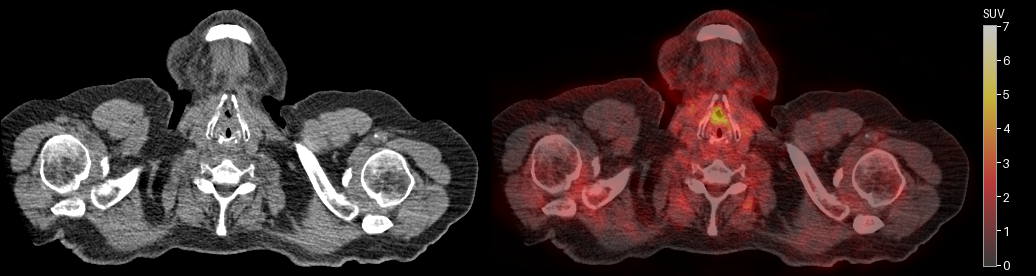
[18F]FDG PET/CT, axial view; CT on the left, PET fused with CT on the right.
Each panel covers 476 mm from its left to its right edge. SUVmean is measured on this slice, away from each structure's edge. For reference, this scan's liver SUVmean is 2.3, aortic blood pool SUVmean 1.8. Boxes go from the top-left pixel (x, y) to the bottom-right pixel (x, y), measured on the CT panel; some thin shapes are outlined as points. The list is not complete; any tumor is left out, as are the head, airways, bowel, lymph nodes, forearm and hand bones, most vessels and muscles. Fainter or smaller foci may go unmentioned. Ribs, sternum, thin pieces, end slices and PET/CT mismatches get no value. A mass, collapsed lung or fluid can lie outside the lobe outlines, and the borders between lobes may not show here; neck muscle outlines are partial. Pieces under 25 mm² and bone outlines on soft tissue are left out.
Level of the lower cervical spine.
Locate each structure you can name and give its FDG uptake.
[{"structure": "left deep back muscles (part)", "location": "(231, 196) to (260, 226)", "uptake": "SUVmean 1.4"}, {"structure": "right deep back muscles (part)", "location": "(180, 191) to (214, 221)", "uptake": "SUVmean 1.6"}, {"structure": "left clavicle", "location": "outline (295, 142) (309, 149) (337, 193) (357, 203) (358, 210) (352, 217) (335, 213) (323, 202) (297, 153)", "uptake": "SUVmean 1.2"}, {"structure": "right clavicle", "location": "(91, 166) to (141, 207)", "uptake": "SUVmean 1.7"}, {"structure": "left humerus", "location": "(361, 150) to (413, 208)", "uptake": "SUVmean 1.1"}, {"structure": "right humerus", "location": "(40, 134) to (90, 193)", "uptake": "SUVmean 1.1"}, {"structure": "left scapula", "location": "(363, 214) to (391, 234) and outline (347, 169) (350, 169) (351, 172) (348, 189) (355, 195) (363, 196) (366, 201) (363, 205) (340, 193) (344, 190) (342, 177)", "uptake": "SUVmean 1.3"}, {"structure": "right scapula", "location": "(52, 196) to (84, 216) and (98, 157) to (109, 183)", "uptake": "SUVmean 1.3"}, {"structure": "cervical vertebrae (parts of two levels)", "location": "(201, 160) to (253, 182) and outline (196, 179) (210, 182) (216, 195) (222, 199) (232, 196) (245, 183) (254, 185) (254, 188) (247, 192) (238, 192) (226, 204) (222, 214) (224, 233) (217, 232) (221, 216) (220, 201) (213, 192) (201, 190)", "uptake": "SUVmean 1.0"}]
There is a focus of increased uptake at the level of the lower neck, over 4 cm in front of the spine, near the midline (peak SUV 4.9 in this picture), at (219, 105) to (239, 129).